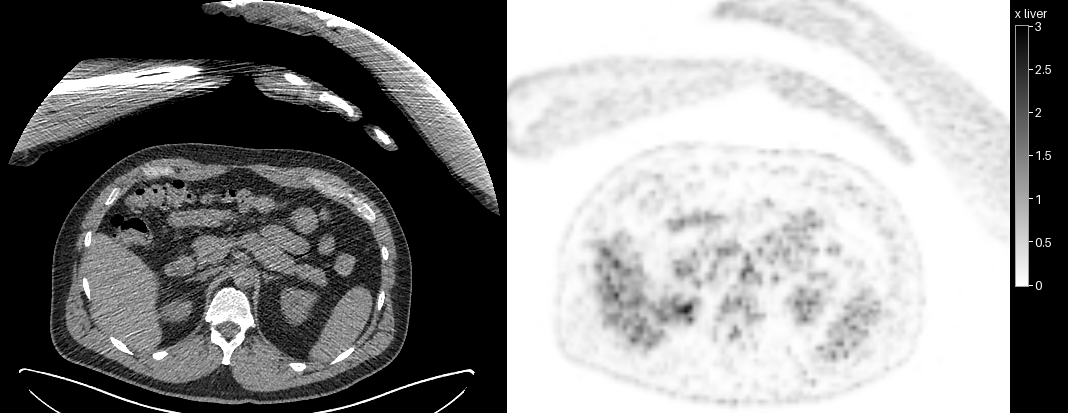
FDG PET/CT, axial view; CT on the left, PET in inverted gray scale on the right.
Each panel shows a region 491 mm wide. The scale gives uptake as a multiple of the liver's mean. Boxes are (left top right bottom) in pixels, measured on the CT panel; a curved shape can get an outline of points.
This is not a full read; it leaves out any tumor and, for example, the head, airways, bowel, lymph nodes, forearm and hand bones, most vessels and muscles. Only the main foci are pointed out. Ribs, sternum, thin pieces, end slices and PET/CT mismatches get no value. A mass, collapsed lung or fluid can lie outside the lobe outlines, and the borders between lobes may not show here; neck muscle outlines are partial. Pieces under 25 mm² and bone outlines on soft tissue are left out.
Abdomen.
Structures:
Left adrenal gland: (263 273 277 285)
Right adrenal gland: (190 277 206 281)
Left kidney: (281 290 314 322); mean uptake 1.1 times the liver's
Right kidney: (169 302 189 319)
Liver: (86 231 163 350); here 0.9 times the whole liver's mean
Pancreas: outline 244,233 259,234 285,251 296,263 306,263 322,270 326,277 325,287 267,269 251,250 235,239 229,242 220,261 200,262 195,256 193,243 198,237 239,237; mean uptake 0.6 times the liver's
Spleen: (307 286 372 361); mean uptake 0.8 times the liver's
Aorta: (232 265 255 289); mean uptake 1.0 times the liver's
Inferior vena cava: (198 268 217 278)
Left deep back muscles: (232 345 290 388); mean uptake 0.1 times the liver's
Right deep back muscles: (152 340 221 379); mean uptake 0.1 times the liver's
Vertebrae (parts of two levels): (206 288 253 339) and (211 331 219 339) and (214 337 241 364); mean uptake 0.8 times the liver's
Right ribs: (106 189 116 203) and (85 232 90 245) and (83 280 90 299) and (112 338 133 354) and (154 352 167 359)
Left ribs: (368 213 375 219) and (382 248 387 259) and (379 292 384 310) and (331 348 353 364) and (289 363 304 370)
On PET there is increased uptake at (172 305 184 313), in or next to the right kidney (peak uptake 2.7 times the liver's mean).